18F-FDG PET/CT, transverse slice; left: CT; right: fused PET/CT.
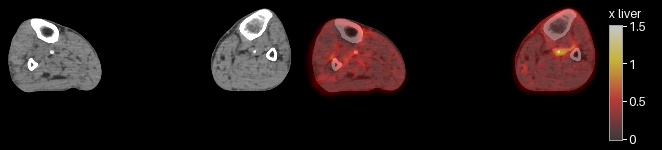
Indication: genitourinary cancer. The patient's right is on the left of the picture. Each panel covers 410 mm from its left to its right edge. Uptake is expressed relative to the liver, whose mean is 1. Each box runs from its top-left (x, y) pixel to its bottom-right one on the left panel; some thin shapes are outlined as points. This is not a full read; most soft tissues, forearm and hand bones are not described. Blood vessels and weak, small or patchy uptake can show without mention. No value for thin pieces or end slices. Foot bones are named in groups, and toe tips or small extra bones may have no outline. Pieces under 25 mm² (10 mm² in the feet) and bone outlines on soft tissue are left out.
The slice passes through the lower legs.
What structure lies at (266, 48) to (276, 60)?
Left fibula.
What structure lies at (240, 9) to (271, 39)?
Left tibia, mean uptake 0.2 times the liver's.
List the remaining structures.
Right fibula: (28, 58) to (37, 70)
Right tibia: (31, 19) to (58, 43); mean uptake 0.2 times the liver's